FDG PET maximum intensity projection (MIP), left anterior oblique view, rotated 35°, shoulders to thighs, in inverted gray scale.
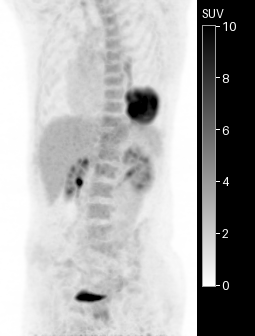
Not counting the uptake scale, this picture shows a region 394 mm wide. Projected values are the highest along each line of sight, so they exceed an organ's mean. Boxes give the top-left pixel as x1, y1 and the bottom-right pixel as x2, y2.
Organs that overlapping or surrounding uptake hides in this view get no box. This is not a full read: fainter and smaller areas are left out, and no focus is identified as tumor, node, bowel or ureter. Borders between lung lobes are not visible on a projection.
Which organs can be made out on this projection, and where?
Right thyroid lobe, x1=79 y1=0 x2=92 y2=15, projected value about SUV 2.2. Heart x1=62 y1=62 x2=116 y2=119: peak SUV 2.8 in this picture. Liver x1=35 y1=112 x2=137 y2=209: projected value about SUV 2.7. The spleen is at x1=122 y1=116 x2=163 y2=170, projected value about SUV 2.3. Left kidney x1=117 y1=146 x2=155 y2=198: peak SUV 6.9 in this picture. The right kidney is at x1=59 y1=154 x2=93 y2=204, peak above SUV 10, the top of the scale. Urinary bladder, x1=71 y1=289 x2=111 y2=309, peak above SUV 10, the top of the scale.
Increased uptake in the chest, left of the midline covers x1=123 y1=86 x2=160 y2=125 (peak above SUV 10, the top of the scale). A focus of increased uptake lies over the spine, at x1=100 y1=133 x2=109 y2=142; peak SUV 5.0 in this picture. There is a focus of increased uptake over the spine (peak SUV 4.9 in this picture), at x1=95 y1=163 x2=106 y2=174. Focal uptake over the spine, at x1=103 y1=116 x2=114 y2=125: peak SUV 4.7 in this picture. A focus of increased uptake lies over the spine, at x1=98 y1=149 x2=106 y2=159; peak SUV 4.5 in this picture.
Further areas of uptake project over the abdomen or pelvis at x1=99 y1=310 x2=108 y2=320 and x1=93 y1=313 x2=100 y2=318; highest among them: peak SUV 4.6 in this picture.